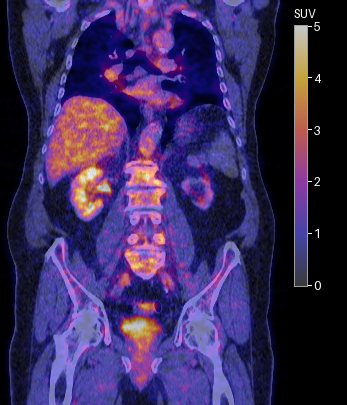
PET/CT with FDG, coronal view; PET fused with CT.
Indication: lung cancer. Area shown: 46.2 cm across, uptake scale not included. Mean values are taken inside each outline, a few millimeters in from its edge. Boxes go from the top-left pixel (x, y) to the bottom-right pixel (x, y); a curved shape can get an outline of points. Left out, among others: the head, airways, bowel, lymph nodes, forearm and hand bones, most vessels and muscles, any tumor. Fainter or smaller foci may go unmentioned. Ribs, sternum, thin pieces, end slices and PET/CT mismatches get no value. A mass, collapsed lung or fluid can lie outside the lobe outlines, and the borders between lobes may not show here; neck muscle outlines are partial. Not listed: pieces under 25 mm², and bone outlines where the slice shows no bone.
The plane lies in the middle of the trunk.
Structures:
- Right adrenal gland: (112, 148) to (119, 158)
- Urinary bladder: (123, 322) to (155, 333); peak above SUV 5, the top of the scale
- Left kidney: (181, 178) to (213, 209); SUVmean 1.7
- Right kidney: (70, 169) to (102, 220); SUVmean 3.5
- Liver: (45, 96) to (126, 186); SUVmean 2.9
- Left lower lobe: outline (192, 92) (212, 92) (216, 96) (221, 96) (223, 108) (218, 104) (205, 102) (183, 111) (176, 118) (171, 134) (162, 143) (162, 135) (167, 126) (167, 111) (182, 107) (185, 104) (183, 96) (187, 96); SUVmean 0.5
- Right lower lobe: outline (101, 81) (116, 81) (116, 85) (115, 83) (113, 84) (116, 94) (119, 92) (135, 99) (137, 103) (137, 123) (133, 132) (130, 132) (122, 114) (102, 96) (73, 95) (68, 96) (61, 102) (66, 84); SUVmean 0.8
- Right middle lobe: (66, 69) to (103, 83); SUVmean 0.6
- Left upper lobe: (164, 15) to (221, 96); SUVmean 0.7
- Right upper lobe: (71, 13) to (131, 68); SUVmean 0.8
- Spleen: (205, 133) to (237, 177) and (187, 156) to (199, 168)
- Stomach: (174, 118) to (192, 143); SUVmean 1.4
- Left atrium: (134, 81) to (158, 98); SUVmean 2.4
- Aorta: (138, 124) to (161, 158) and (153, 32) to (172, 50); SUVmean 2.1
- Right iliac artery: (111, 285) to (116, 293)
- Left iliac vein: (160, 272) to (173, 290)
- Right iliac vein: (117, 272) to (127, 295)
- Pulmonary artery: (157, 60) to (173, 72); SUVmean 2.0
- Left gluteus medius: (230, 264) to (246, 325); SUVmean 1.1
- Right gluteus medius: (34, 261) to (53, 329); SUVmean 0.9
- Left gluteus minimus: (216, 279) to (231, 329); SUVmean 0.9
- Right gluteus minimus: (53, 270) to (69, 321); SUVmean 0.9
- Left iliopsoas: outline (167, 182) (172, 189) (173, 196) (190, 234) (191, 254) (188, 266) (190, 275) (193, 276) (196, 273) (199, 264) (202, 262) (206, 262) (210, 266) (218, 253) (222, 257) (221, 267) (217, 275) (191, 297) (183, 295) (176, 262) (169, 245) (169, 232) (164, 224) (164, 208) (166, 207) (164, 191) (166, 190); SUVmean 1.2
- Right iliopsoas: outline (118, 191) (122, 193) (121, 211) (124, 217) (121, 245) (102, 295) (97, 297) (87, 290) (71, 273) (70, 264) (73, 257) (79, 257) (95, 276) (98, 277) (103, 273) (103, 266) (97, 252) (97, 244) (104, 219) (108, 215) (109, 208); SUVmean 1.1
- Left ilium and acetabulum: outline (227, 242) (233, 242) (237, 247) (241, 263) (234, 265) (222, 281) (217, 297) (210, 309) (213, 315) (212, 320) (199, 320) (188, 327) (183, 327) (180, 332) (180, 344) (177, 346) (174, 339) (183, 306) (218, 275) (222, 267) (224, 247); SUVmean 1.3
- Left pubic bone: (150, 356) to (161, 372)
- Right ilium and acetabulum: outline (56, 238) (62, 238) (67, 269) (102, 304) (107, 317) (110, 337) (107, 344) (104, 342) (103, 330) (93, 321) (75, 320) (73, 318) (75, 304) (68, 293) (68, 287) (51, 257) (47, 260) (44, 256); SUVmean 1.3
- Right inferior pubic (ischiopubic) ramus: (122, 356) to (130, 372)
- Left femur: outline (193, 319) (207, 319) (212, 322) (217, 332) (217, 351) (221, 372) (229, 386) (233, 404) (213, 404) (213, 364) (201, 351) (195, 348) (191, 350) (184, 338) (186, 326); SUVmean 0.8
- Right femur: (49, 317) to (101, 404); SUVmean 0.9
- Left humerus: (222, 0) to (243, 6)
- Right humerus: (45, 0) to (69, 8); SUVmean 0.5
- Right scapula: (56, 4) to (68, 12)
- Vertebrae (parts of 7 levels): (138, 0) to (151, 5) and (126, 161) to (138, 166) and (125, 167) to (163, 185) and (124, 189) to (163, 209) and (130, 212) to (160, 226) and (136, 232) to (163, 248) and (128, 234) to (137, 243) and (125, 251) to (163, 275); SUVmean 2.9 away from the focus
- Right ribs: (94, 11) to (108, 18) and (80, 22) to (88, 29) and (71, 39) to (77, 48) and (66, 56) to (70, 68) and (60, 75) to (65, 83) and (59, 88) to (63, 96) and (54, 105) to (59, 115) and (47, 126) to (52, 136) and (42, 144) to (45, 153) and (38, 174) to (42, 183)
- Left ribs: (181, 11) to (195, 16) and (202, 21) to (210, 29) and (213, 36) to (217, 44) and (216, 51) to (220, 61) and (216, 67) to (222, 76) and (219, 82) to (226, 93) and (223, 99) to (229, 110) and (228, 116) to (234, 128) and (236, 137) to (240, 145) and (242, 169) to (245, 179)
On PET there is increased uptake at (122, 319) to (147, 336), in or next to the urinary bladder (peak above SUV 5, the top of the scale). On PET there is increased uptake at (76, 189) to (86, 201), (80, 165) to (98, 183) and (97, 184) to (109, 190), in or next to the right kidney (highest among them: peak above SUV 5, the top of the scale).
There is a focus of increased uptake in the spine (peak SUV 4.4 in this picture), at (135, 264) to (140, 267).